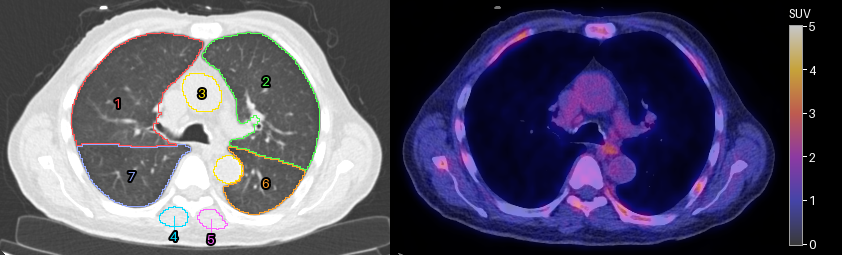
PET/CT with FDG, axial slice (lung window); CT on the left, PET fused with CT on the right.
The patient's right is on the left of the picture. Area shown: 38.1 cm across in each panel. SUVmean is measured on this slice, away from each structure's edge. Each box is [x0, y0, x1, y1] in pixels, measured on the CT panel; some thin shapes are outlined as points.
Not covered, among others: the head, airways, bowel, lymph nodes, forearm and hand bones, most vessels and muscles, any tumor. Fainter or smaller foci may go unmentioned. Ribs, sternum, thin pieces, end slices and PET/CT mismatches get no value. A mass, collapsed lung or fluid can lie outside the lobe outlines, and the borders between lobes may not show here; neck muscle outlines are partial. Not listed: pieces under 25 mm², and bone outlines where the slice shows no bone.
Thoracic level.
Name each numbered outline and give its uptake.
1: right upper lobe, SUVmean 0.4
2: left upper lobe, SUVmean 0.4
3: aorta, SUVmean 1.6
4: right deep back muscles, SUVmean 1.0
5: left deep back muscles, SUVmean 1.0
6: left lower lobe, SUVmean 0.5
7: right lower lobe, SUVmean 0.4
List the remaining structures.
Left scapula: [300, 160, 352, 213]
Right scapula: outline 44,156 51,158 53,168 61,179 66,193 76,203 88,209 91,215 86,214 65,195 57,175 40,163 39,158
Sternum: [191, 23, 220, 37]
Vertebrae (parts of two levels): [176, 156, 207, 188] and [174, 196, 212, 215] and [200, 196, 208, 200]; SUVmean 1.8
Right ribs: [96, 35, 132, 63] and [63, 87, 76, 108] and [62, 121, 70, 142] and [68, 153, 84, 182] and outline 172,186 175,188 174,194 153,216 120,214 109,211 106,206 115,204 129,209 150,207 164,198
Left ribs: [280, 43, 315, 86] and [322, 110, 327, 131] and [314, 144, 324, 166] and [293, 178, 312, 206] and outline 212,191 237,212 273,218 278,216 278,219 272,223 230,221